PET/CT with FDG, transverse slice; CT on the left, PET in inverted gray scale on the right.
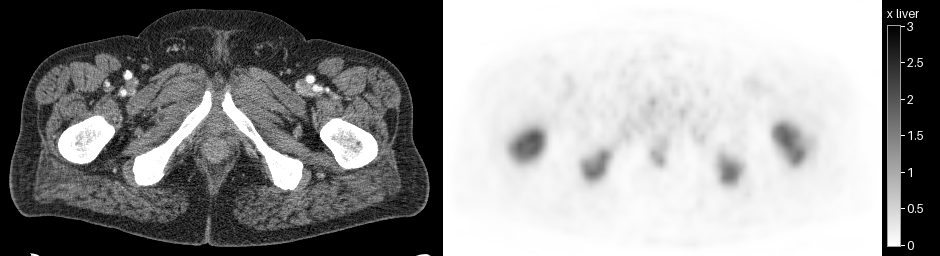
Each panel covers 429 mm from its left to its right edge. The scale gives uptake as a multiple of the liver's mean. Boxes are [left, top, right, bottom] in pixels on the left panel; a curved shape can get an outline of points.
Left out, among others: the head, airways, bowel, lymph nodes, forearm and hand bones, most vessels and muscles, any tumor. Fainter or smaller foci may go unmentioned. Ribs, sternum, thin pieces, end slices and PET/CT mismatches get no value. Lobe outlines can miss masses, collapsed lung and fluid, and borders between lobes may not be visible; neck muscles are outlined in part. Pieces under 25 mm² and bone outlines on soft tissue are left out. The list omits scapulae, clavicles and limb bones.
The slice passes through the pelvis.
Anatomy and uptake:
- Left gluteus maximus: [238, 174, 391, 227]; mean uptake 0.1 times the liver's
- Right gluteus maximus: [41, 164, 186, 219]; mean uptake 0.1 times the liver's
- Left iliopsoas: [318, 98, 340, 117]; mean uptake 0.2 times the liver's
- Right iliopsoas: [96, 98, 115, 116]; mean uptake 0.2 times the liver's
- Left hip bone: outline 226,92 270,149 302,163 302,173 294,188 281,188 273,182 266,160 224,110; mean uptake 0.9 times the liver's
- Right hip bone: outline 206,92 211,98 208,111 175,146 163,168 163,176 154,184 138,184 133,171 136,157 165,144 198,107; mean uptake 1.0 times the liver's